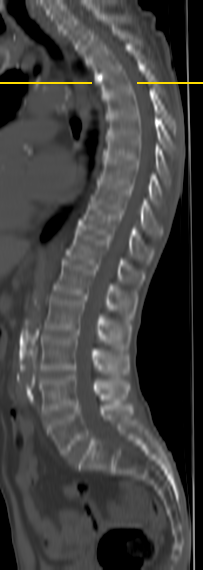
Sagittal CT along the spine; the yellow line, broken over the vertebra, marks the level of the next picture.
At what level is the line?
Level: T5.
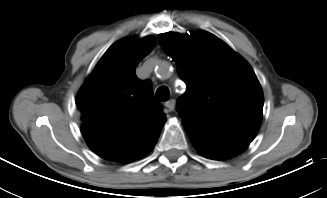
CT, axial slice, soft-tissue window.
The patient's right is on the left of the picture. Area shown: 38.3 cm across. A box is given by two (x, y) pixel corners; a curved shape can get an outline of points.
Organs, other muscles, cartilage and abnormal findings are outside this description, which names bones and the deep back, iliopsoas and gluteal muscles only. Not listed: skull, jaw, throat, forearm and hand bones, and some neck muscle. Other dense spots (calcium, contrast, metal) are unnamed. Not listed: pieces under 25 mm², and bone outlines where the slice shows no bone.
Anatomy:
- T5 vertebra: (159, 119)-(186, 150) and (159, 159)-(186, 171)
- Part of T6: (144, 165)-(156, 171) and (178, 156)-(185, 161) and (160, 156)-(167, 160)
- Left 2nd rib: (211, 29)-(234, 49)
- Left 3rd rib: (255, 70)-(264, 85)
- Left 4th rib: (263, 103)-(268, 118)
- Left 5th rib: (249, 136)-(261, 153)
- Right 2nd rib: (87, 44)-(109, 73)
- Right 3rd rib: (69, 97)-(74, 115)
- Right 4th rib: (71, 124)-(80, 140)
- Right 5th rib: (85, 151)-(100, 164)
- Right 6th rib: (125, 153)-(157, 171)
- Sternum: (141, 15)-(185, 35)
- Left scapula: outline (287, 116) (293, 116) (294, 122) (284, 127) (277, 143) (265, 153) (254, 158) (248, 168) (243, 169) (242, 167) (255, 155) (266, 150) (278, 139) (282, 131) (284, 119)
- Right scapula: outline (43, 116) (47, 117) (55, 139) (66, 149) (81, 156) (93, 168) (93, 170) (85, 171) (83, 169) (83, 161) (77, 155) (65, 150) (59, 145) (54, 140) (51, 134) (51, 130) (48, 126) (45, 124) (39, 126) (36, 124) (37, 119)
- Left deep back muscles: (178, 164)-(201, 178)
- Right deep back muscles: (147, 166)-(169, 178)